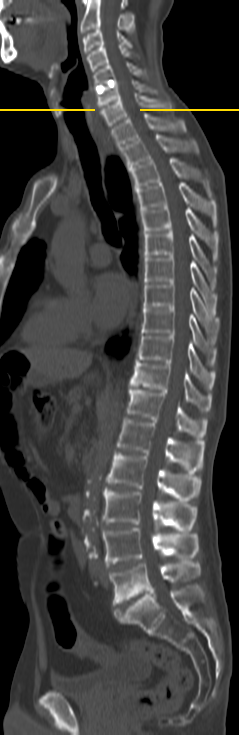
Sagittal CT along the spine; the yellow line, broken over the vertebra, marks the level of the next picture.
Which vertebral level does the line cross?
The slice is at C7.
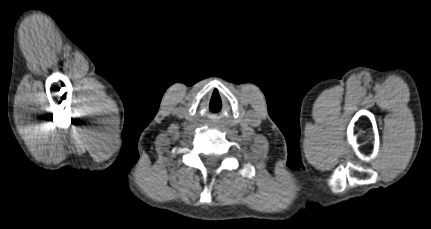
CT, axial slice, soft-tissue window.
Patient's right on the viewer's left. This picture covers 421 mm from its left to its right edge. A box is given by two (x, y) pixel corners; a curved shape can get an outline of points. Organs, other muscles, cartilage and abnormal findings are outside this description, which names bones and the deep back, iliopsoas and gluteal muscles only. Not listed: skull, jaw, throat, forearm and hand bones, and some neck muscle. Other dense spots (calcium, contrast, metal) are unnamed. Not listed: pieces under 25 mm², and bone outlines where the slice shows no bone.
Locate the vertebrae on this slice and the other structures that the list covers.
C7 vertebra: outline (208, 131) (223, 133) (225, 140) (237, 143) (238, 147) (231, 144) (226, 152) (197, 154) (206, 169) (205, 181) (201, 169) (185, 164) (184, 153) (173, 152) (173, 149) (192, 149) (196, 133) and (201, 179)-(213, 201) and (216, 160)-(235, 173). The part of T1 is at (241, 163)-(253, 176) and (227, 159)-(238, 167). Left clavicle at (329, 166)-(346, 191). Left humerus at (347, 109)-(379, 163). Right humerus at (46, 72)-(72, 129). Left scapula: (345, 162)-(377, 184). Left deep back muscles (part): (214, 174)-(246, 201). Right deep back muscles (part): (170, 168)-(198, 196).